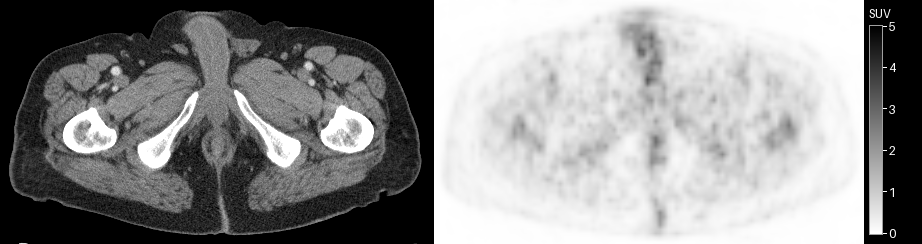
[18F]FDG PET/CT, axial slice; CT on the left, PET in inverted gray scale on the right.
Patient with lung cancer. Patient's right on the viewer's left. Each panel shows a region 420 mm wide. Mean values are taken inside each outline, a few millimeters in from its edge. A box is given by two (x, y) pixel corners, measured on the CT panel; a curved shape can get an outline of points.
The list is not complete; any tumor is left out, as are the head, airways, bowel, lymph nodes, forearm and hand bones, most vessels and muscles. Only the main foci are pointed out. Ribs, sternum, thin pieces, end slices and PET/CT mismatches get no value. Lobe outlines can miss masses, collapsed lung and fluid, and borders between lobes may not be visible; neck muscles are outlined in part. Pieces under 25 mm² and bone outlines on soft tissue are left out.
Pelvic level.
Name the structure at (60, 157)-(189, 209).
Right gluteus maximus, SUVmean 0.6.
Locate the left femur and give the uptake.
At (321, 105)-(373, 153); SUVmean 1.4.
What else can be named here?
Left iliopsoas: (324, 93)-(339, 109)
Left gluteus maximus: (250, 159)-(366, 210); SUVmean 0.6
Right femur: (63, 108)-(115, 153); SUVmean 1.2
Right inferior pubic (ischiopubic) ramus and ischium: outline (194, 93) (197, 93) (196, 103) (169, 144) (168, 160) (159, 167) (144, 164) (138, 145) (162, 133) (176, 121) (187, 99); SUVmean 1.2
Left inferior pubic (ischiopubic) ramus and ischium: outline (235, 90) (245, 97) (261, 121) (299, 142) (299, 152) (288, 166) (280, 166) (267, 156) (266, 144) (250, 126) (235, 100); SUVmean 1.3